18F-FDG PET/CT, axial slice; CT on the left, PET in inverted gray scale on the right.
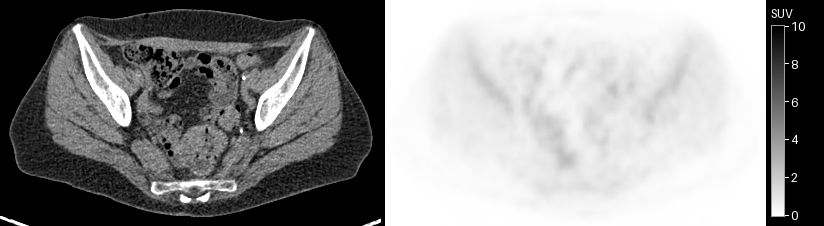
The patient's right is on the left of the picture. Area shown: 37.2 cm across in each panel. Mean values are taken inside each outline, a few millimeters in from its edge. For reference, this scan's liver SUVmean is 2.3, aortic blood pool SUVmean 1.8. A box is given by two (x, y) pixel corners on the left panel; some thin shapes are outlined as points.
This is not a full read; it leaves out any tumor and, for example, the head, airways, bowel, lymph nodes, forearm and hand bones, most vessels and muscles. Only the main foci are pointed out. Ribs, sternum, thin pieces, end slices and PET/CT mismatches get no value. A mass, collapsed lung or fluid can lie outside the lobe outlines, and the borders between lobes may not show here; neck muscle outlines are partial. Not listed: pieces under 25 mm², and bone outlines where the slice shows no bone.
Pelvic level.
Left external iliac artery at (242, 72)-(248, 79). The left external iliac vein is at (241, 81)-(248, 91). Right external iliac vein: (139, 78)-(146, 86). Left gluteus maximus, outline (329, 124) (335, 127) (335, 136) (325, 149) (279, 166) (255, 185) (241, 185) (245, 172) (259, 158), SUVmean about 0.6. Right gluteus maximus, outline (50, 110) (93, 140) (131, 155) (148, 177) (149, 191) (142, 191) (114, 166) (61, 145) (48, 128), SUVmean about 0.7. The left gluteus medius is at outline (324, 55) (331, 60) (337, 92) (334, 114) (320, 125) (272, 145) (270, 135) (309, 94), SUVmean about 0.8. Right gluteus medius outline (59, 53) (64, 57) (67, 77) (75, 92) (100, 122) (115, 133) (115, 139) (108, 139) (94, 129) (65, 119) (50, 108) (48, 83) (53, 60): SUVmean about 0.8. Left gluteus minimus outline (313, 46) (323, 50) (320, 65) (305, 96) (281, 117) (282, 107) (304, 76) (309, 50): SUVmean about 1.0. Right gluteus minimus, outline (70, 44) (77, 49) (81, 71) (106, 107) (109, 119) (87, 102) (76, 85) (67, 65), SUVmean about 1.0. The left iliopsoas is at outline (299, 37) (303, 42) (281, 76) (268, 88) (250, 86) (250, 72) (271, 66), SUVmean about 0.9. Right iliopsoas, (93, 46)-(138, 91), SUVmean about 0.9. Left ilium, outline (310, 29) (314, 29) (314, 34) (298, 85) (272, 122) (263, 129) (256, 128) (259, 98) (284, 76), SUVmean about 1.7. The right ilium is at outline (76, 24) (104, 74) (126, 93) (131, 109) (128, 125) (121, 125) (112, 116) (90, 85) (78, 38) (73, 31), SUVmean about 1.7. Sacrum (152, 180)-(235, 202): SUVmean about 1.0.